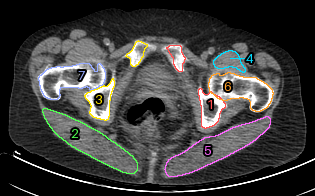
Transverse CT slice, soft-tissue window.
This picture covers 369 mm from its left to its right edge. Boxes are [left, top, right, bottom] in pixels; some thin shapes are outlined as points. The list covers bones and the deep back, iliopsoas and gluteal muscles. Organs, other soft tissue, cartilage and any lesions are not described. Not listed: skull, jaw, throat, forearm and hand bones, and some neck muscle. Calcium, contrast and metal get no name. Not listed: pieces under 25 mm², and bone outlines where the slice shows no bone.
Pelvic level.
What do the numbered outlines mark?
1: left hip bone
2: right gluteus maximus
3: right hip bone
4: left iliopsoas
5: left gluteus maximus
6: left femur
7: right femur
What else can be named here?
Right iliopsoas: [74, 38, 101, 57]